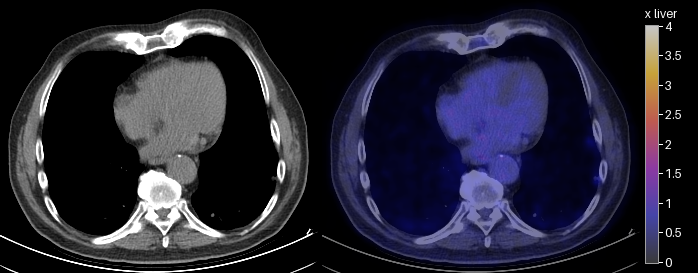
18F-FDG PET/CT, axial slice; left: CT; right: fused PET/CT.
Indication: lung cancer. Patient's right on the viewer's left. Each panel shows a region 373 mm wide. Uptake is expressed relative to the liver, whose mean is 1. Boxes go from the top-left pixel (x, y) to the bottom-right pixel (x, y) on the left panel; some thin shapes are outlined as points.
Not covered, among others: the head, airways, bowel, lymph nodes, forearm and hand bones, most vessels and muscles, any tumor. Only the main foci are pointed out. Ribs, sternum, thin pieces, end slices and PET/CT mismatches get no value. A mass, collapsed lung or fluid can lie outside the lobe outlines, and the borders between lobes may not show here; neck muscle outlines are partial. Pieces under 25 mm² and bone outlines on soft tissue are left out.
Thoracic level.
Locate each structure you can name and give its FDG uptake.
On this slice:
- Left lower lobe: (192, 125) to (277, 229); mean uptake 0.2 times the liver's
- Right lower lobe: (44, 134) to (143, 234); mean uptake 0.3 times the liver's
- Right middle lobe: (42, 52) to (141, 143); mean uptake 0.2 times the liver's
- Left upper lobe: outline (203, 35) (230, 40) (248, 58) (259, 81) (267, 127) (245, 124) (226, 141) (215, 144) (228, 114) (229, 80) (226, 71) (209, 55) (173, 55) (171, 52) (186, 40); mean uptake 0.1 times the liver's
- Myocardium: outline (206, 62) (213, 62) (221, 69) (227, 84) (228, 105) (221, 129) (206, 142) (199, 143) (196, 138) (213, 124) (219, 110) (220, 89) (215, 76) (208, 70) (203, 71) (181, 104) (164, 110) (164, 107) (189, 74) (199, 64); mean uptake 0.4 times the liver's
- Left atrium: (142, 123) to (195, 157); mean uptake 0.8 times the liver's
- Right atrium: (113, 92) to (154, 139); mean uptake 0.8 times the liver's
- Left ventricle: (163, 71) to (219, 137); mean uptake 0.7 times the liver's
- Right ventricle: (135, 60) to (198, 111); mean uptake 0.7 times the liver's
- Aorta: (167, 156) to (196, 183); mean uptake 0.8 times the liver's
- Left deep back muscles: (170, 226) to (208, 247); mean uptake 0.4 times the liver's
- Right deep back muscles: (125, 227) to (159, 247); mean uptake 0.4 times the liver's
- Sternum: (137, 33) to (178, 53)
- Vertebrae (parts of three levels): (140, 174) to (179, 219) and (152, 219) to (175, 234) and (135, 224) to (140, 231) and (163, 236) to (167, 246)
- Right ribs: outline (56, 72) (58, 72) (58, 74) (50, 88) (44, 113) (40, 116) (41, 99) (47, 85) and (36, 141) to (43, 163) and (39, 173) to (47, 189) and (45, 199) to (59, 222) and outline (141, 202) (144, 212) (132, 231) (109, 242) (94, 242) (95, 239) (111, 235) (123, 227)
- Left ribs: outline (251, 54) (259, 66) (266, 85) (268, 93) (267, 103) (263, 95) (257, 71) (249, 56) and (271, 121) to (279, 144) and (277, 161) to (284, 181) and (251, 195) to (276, 229) and outline (183, 201) (197, 220) (220, 235) (210, 235) (193, 227) (181, 211)